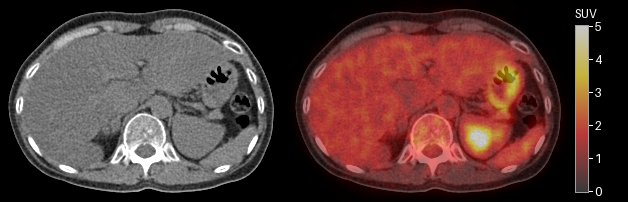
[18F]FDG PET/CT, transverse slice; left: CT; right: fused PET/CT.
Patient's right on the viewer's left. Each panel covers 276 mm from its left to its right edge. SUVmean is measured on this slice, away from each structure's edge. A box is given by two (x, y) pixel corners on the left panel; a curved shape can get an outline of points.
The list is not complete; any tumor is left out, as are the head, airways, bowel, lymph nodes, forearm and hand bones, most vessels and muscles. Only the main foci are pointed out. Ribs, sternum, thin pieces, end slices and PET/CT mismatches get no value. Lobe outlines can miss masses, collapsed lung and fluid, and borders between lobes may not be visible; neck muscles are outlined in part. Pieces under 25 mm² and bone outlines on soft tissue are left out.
Abdominal level.
[{"structure": "right adrenal", "location": "(105, 114)-(121, 132)"}, {"structure": "left kidney", "location": "(172, 114)-(224, 157)", "uptake": "mean SUV 3.2, above the liver"}, {"structure": "liver", "location": "(25, 31)-(227, 166)", "uptake": "mean SUV 1.8"}, {"structure": "pancreas", "location": "(208, 110)-(221, 118)"}, {"structure": "spleen", "location": "(204, 127)-(254, 166)", "uptake": "mean SUV 2.0, similar to the liver"}, {"structure": "stomach with its contents", "location": "(199, 61)-(237, 106)", "uptake": "mean SUV 2.7, above the liver"}, {"structure": "aorta", "location": "(150, 96)-(172, 117)", "uptake": "mean SUV 1.4, below the liver"}, {"structure": "IVC", "location": "(115, 98)-(137, 113)", "uptake": "mean SUV 1.4, below the liver"}, {"structure": "left paraspinal muscles", "location": "(152, 164)-(204, 183)", "uptake": "mean SUV 0.7"}, {"structure": "right paraspinal muscles", "location": "(93, 165)-(140, 181)", "uptake": "mean SUV 0.8"}, {"structure": "vertebra", "location": "(123, 113)-(168, 174)", "uptake": "mean SUV 2.1"}, {"structure": "right ribs", "location": "(27, 64)-(38, 77) and (16, 98)-(21, 112) and (28, 136)-(40, 153) and (111, 146)-(124, 163) and (59, 165)-(74, 172)"}, {"structure": "left ribs", "location": "(224, 41)-(241, 52) and (247, 68)-(255, 81) and (258, 98)-(263, 112) and (249, 134)-(257, 152) and (166, 145)-(178, 160) and (216, 165)-(229, 172)"}]
On PET there is increased uptake at (182, 129)-(200, 147), in or next to the left kidney (peak above the display maximum of SUV 5).